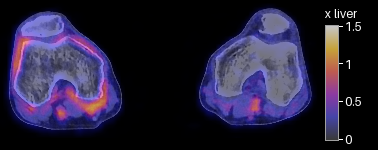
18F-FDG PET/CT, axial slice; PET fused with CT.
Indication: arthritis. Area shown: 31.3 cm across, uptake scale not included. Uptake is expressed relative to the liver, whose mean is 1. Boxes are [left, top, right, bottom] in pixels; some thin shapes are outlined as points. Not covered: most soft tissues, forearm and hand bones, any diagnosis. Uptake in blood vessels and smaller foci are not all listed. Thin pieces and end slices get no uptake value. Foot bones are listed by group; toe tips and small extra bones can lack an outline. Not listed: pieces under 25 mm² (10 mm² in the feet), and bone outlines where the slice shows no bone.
Knee region.
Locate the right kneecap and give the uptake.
At [22, 15, 62, 36]; about 0.2 x liver.
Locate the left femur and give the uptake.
At [214, 35, 302, 105]; about 0.1 x liver.
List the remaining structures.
Left kneecap: [261, 12, 289, 33]; about 0.1 x liver
Right femur: [14, 35, 104, 105]; about 0.1 x liver
There is a focus of increased uptake in the right knee region, next to the right femur (up to 1.1 x liver), at [82, 86, 105, 113]. Focal uptake in the right knee region, next to the right femur, at [14, 39, 27, 68]: up to 1.0 x liver. There is a focus of increased uptake in the right knee region, next to the right femur (up to 0.9 x liver), at [68, 92, 76, 100]. A blood vessel, other physiologic uptake, inflammation or a lesion can look like this.